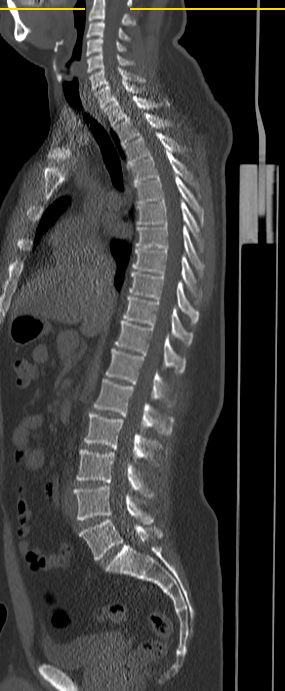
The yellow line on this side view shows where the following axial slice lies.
Level: C2.
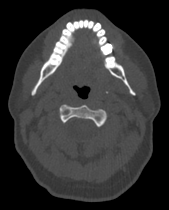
Transverse CT slice, bone window.
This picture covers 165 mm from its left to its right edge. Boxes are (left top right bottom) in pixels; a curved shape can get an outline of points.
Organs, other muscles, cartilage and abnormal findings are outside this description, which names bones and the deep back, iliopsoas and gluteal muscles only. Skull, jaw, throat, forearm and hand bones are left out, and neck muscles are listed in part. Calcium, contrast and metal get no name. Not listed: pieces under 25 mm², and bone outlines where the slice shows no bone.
C2 at (60 105 106 125).